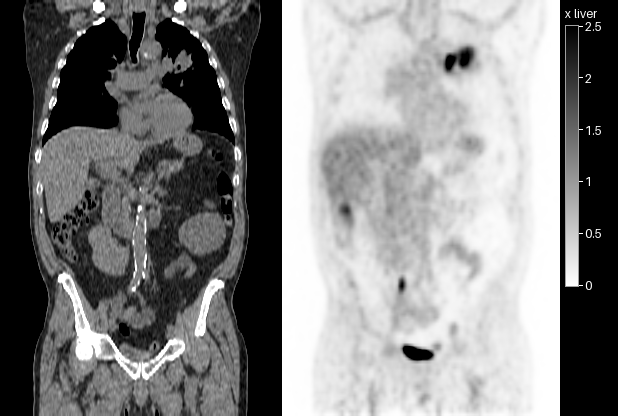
PET/CT with FDG, coronal view; left: CT; right: PET, darker meaning more uptake.
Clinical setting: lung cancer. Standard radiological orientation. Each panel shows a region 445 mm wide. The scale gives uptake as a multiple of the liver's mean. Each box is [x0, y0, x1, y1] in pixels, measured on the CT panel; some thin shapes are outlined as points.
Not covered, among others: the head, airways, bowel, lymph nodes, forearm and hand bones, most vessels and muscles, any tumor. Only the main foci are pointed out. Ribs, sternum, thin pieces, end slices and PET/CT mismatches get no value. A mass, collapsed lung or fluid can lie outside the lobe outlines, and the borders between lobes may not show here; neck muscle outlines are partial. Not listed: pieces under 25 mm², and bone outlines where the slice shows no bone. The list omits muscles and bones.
The plane lies in the middle of the trunk.
Left adrenal gland at [155, 181, 166, 196]. Urinary bladder, [120, 344, 152, 359], peak above 2.5 times the liver's mean, the top of the scale. The liver is at [40, 125, 157, 221], here 1.0 times the whole liver's mean. Left lower lobe, [192, 94, 234, 143], mean uptake 0.2 times the liver's. Right lower lobe, outline 71,109 72,113 99,113 100,116 115,116 117,121 111,127 95,127 94,124 69,124 68,127 62,127 61,130 51,133 50,137 43,143 51,113 70,113, mean uptake 0.3 times the liver's. The right middle lobe is at [52, 88, 116, 115], mean uptake 0.2 times the liver's. The left upper lobe is at [156, 19, 218, 105], mean uptake 0.2 times the liver's. The right upper lobe is at [58, 19, 126, 93], mean uptake 0.2 times the liver's. The pancreas is at [159, 160, 183, 174] and [124, 206, 127, 215], mean uptake 0.6 times the liver's. Stomach, [172, 134, 203, 155], mean uptake 0.9 times the liver's. The left thyroid lobe is at [147, 9, 149, 18]. The right thyroid lobe is at [130, 6, 131, 12]. Myocardium: outline 164,94 174,94 175,97 179,97 183,103 186,103 192,113 191,124 187,130 178,133 177,137 154,137 150,130 150,125 152,125 156,131 177,131 186,121 186,113 183,112 183,109 176,102 167,102 166,99 162,99. The left atrium is at [133, 91, 160, 121], mean uptake 0.7 times the liver's. Right atrium [120, 106, 144, 133]: mean uptake 0.7 times the liver's. Left ventricle, [151, 100, 185, 130], mean uptake 0.6 times the liver's. Aorta [132, 188, 146, 271] and [150, 41, 160, 52]: mean uptake 0.7 times the liver's. Left common iliac artery at [142, 272, 149, 281]. Left iliac artery at [167, 325, 173, 327]. Right common iliac artery at [128, 272, 141, 290]. Right iliac artery at [109, 319, 113, 321]. The left external iliac or femoral vein is at [167, 328, 174, 337]. Right iliac vein at [109, 322, 115, 331]. Inferior vena cava: [122, 191, 130, 205] and [121, 128, 131, 137]. Portal and splenic vein: [95, 160, 115, 174] and [158, 172, 163, 177]. Pulmonary artery [116, 63, 160, 90]: mean uptake 0.7 times the liver's.
There is a focus of increased uptake in the chest, left of the midline, next to the left upper lobe (peak above 2.5 times the liver's mean, the top of the scale), at [161, 47, 191, 71].
There is increased uptake outside the named organs at [117, 282, 121, 287] (peak above 2.5 times the liver's mean, the top of the scale).